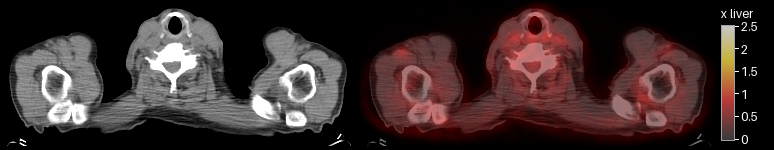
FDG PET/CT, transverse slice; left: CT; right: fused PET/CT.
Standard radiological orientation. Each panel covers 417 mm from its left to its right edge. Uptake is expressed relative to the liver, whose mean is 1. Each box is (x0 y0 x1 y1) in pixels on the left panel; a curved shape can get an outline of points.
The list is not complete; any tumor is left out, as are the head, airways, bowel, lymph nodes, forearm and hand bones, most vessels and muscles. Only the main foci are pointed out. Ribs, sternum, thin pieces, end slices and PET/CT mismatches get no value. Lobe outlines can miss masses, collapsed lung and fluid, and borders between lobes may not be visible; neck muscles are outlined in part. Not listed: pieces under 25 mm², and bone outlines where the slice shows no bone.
The slice passes through the lower neck.
Structures:
Left paraspinal muscles (part): (182 84 196 99)
Right paraspinal muscles (part): (149 85 163 97)
Left clavicle: (253 97 275 118) and (276 103 280 108)
Right clavicle: (72 104 84 122)
Left humerus: (281 64 315 104); about 0.2 x liver
Right humerus: (42 65 70 104); about 0.4 x liver
Left scapula: (287 110 305 125)
Right scapula: (49 98 72 121); about 0.5 x liver
Cervical vertebra: outline 170,44 180,44 183,50 189,50 184,53 186,57 197,55 194,57 195,65 176,77 173,91 171,80 166,74 151,68 146,59 155,61 158,56 153,52 160,52; about 0.5 x liver